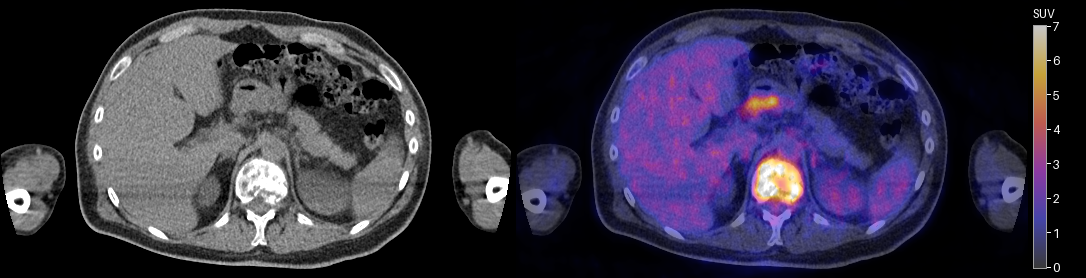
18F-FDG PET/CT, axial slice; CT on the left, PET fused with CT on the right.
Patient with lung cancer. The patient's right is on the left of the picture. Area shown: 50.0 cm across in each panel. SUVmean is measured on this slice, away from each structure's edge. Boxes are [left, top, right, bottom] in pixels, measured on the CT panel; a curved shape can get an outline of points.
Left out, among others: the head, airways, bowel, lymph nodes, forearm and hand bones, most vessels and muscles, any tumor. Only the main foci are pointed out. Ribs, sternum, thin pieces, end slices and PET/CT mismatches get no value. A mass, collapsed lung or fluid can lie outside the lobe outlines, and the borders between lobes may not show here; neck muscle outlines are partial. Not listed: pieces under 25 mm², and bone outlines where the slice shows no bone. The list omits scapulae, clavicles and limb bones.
Abdomen.
On this slice:
Left adrenal gland: [294, 144, 307, 166]
Right adrenal gland: [218, 153, 234, 162]
Left kidney: [297, 170, 347, 214]; SUVmean 2.2
Right kidney: [197, 177, 219, 206]; SUVmean 1.7
Liver: [101, 36, 236, 233]; SUVmean 2.1
Pancreas: outline 289,107 299,107 311,115 319,131 327,133 343,152 354,155 356,163 345,168 309,151 301,143 298,127 288,120 286,110; SUVmean 1.2
Spleen: [351, 140, 402, 217]; SUVmean 2.1
Stomach: [232, 73, 291, 109]; SUVmean 2.7; within 1 cm of its outline or inside it: peak SUV 6.4 in this picture
Aorta: [261, 137, 287, 159]; SUVmean 1.9
Inferior vena cava: [218, 133, 243, 154]; SUVmean 2.2
Portal and splenic vein: [203, 126, 227, 137]
Left deep back muscles: [268, 218, 333, 251]; SUVmean 0.8
Right deep back muscles: [198, 221, 253, 248]; SUVmean 0.7
Vertebra: [235, 160, 287, 203] and [248, 210, 273, 245]; no mean, as the focus overlaps it
Right ribs: [111, 58, 130, 79] and [95, 107, 103, 120] and [94, 144, 100, 159] and [107, 187, 117, 205] and [215, 214, 228, 226] and [147, 227, 166, 239]
Left ribs: [383, 70, 400, 89] and [406, 110, 413, 123] and [409, 138, 416, 151] and [400, 172, 408, 188] and [298, 214, 313, 225] and [352, 220, 368, 233]
Focal uptake in the spine, at [238, 157, 286, 203]: peak above SUV 7, the top of the scale.